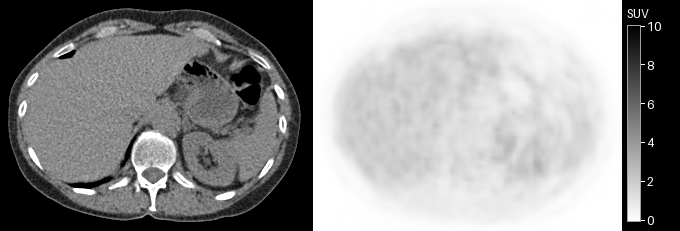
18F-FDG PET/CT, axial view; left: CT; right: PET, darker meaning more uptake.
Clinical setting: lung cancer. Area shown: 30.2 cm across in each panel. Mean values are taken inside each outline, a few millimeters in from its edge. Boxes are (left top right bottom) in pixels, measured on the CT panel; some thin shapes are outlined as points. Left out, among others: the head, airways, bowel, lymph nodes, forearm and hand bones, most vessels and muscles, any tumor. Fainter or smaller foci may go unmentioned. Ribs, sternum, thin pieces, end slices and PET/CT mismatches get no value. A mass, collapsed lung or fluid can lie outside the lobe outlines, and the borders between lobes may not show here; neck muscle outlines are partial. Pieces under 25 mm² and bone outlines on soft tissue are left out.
Abdomen.
[{"structure": "left adrenal gland", "location": "(184 119 191 130)"}, {"structure": "left kidney", "location": "(183 133 234 185)", "uptake": "SUVmean 2.1, similar to the liver"}, {"structure": "liver", "location": "(26 34 206 181)", "uptake": "SUVmean 1.9"}, {"structure": "spleen", "location": "(224 91 277 181)", "uptake": "SUVmean 1.5, below the liver"}, {"structure": "stomach", "location": "(178 60 239 127)", "uptake": "SUVmean 1.1, below the liver"}, {"structure": "aorta", "location": "(152 106 177 130)", "uptake": "SUVmean 1.2, below the liver"}, {"structure": "inferior vena cava", "location": "(129 111 140 121)"}, {"structure": "left deep back muscles", "location": "(158 188 214 213)", "uptake": "SUVmean 0.8"}, {"structure": "right deep back muscles", "location": "(95 188 148 210)", "uptake": "SUVmean 0.8"}, {"structure": "vertebra", "location": "(132 133 175 210)", "uptake": "SUVmean 1.4"}, {"structure": "right ribs", "location": "(55 43 72 56) and (29 73 37 84) and (19 100 26 115) and (29 146 42 169) and (109 179 127 189) and (73 188 94 193)"}, {"structure": "left ribs", "location": "(252 54 269 67) and (275 85 283 98) and (280 116 285 132) and (260 159 272 176) and (174 172 194 187) and (216 191 234 199)"}]